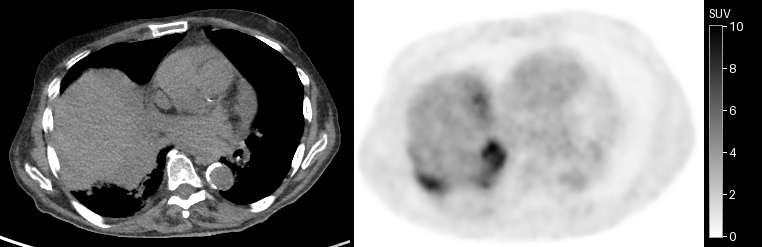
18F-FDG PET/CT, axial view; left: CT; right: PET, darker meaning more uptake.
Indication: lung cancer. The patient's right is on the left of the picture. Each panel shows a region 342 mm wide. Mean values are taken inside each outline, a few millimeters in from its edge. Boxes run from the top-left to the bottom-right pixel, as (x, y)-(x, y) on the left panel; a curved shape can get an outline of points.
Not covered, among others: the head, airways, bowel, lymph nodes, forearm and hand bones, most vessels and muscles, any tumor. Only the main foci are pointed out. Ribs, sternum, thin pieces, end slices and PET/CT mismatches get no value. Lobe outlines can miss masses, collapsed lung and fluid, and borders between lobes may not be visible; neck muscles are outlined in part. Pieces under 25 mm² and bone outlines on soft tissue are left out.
Level of the lung bases and upper abdomen.
[{"structure": "liver", "location": "(55, 70)-(141, 179)", "uptake": "mean SUV 3.5 away from the focus"}, {"structure": "lower lobe of the left lung", "location": "(221, 150)-(291, 204)", "uptake": "mean SUV 1.0, well below the liver"}, {"structure": "lower lobe of the right lung", "location": "outline (162, 150) (167, 150) (167, 152) (164, 157) (160, 182) (158, 183) (157, 189) (152, 198) (138, 212) (136, 208) (130, 207) (125, 213) (126, 215) (132, 215) (129, 216) (102, 216) (88, 209) (79, 201) (86, 206) (91, 202) (92, 198) (104, 191) (116, 191) (124, 196) (134, 199) (136, 198) (150, 177) (154, 167) (160, 161) (159, 153)", "uptake": "mean SUV 1.9, below the liver"}, {"structure": "middle lobe of the right lung", "location": "(104, 62)-(149, 82)"}, {"structure": "upper lobe of the left lung", "location": "(207, 29)-(303, 161)", "uptake": "mean SUV 0.7, well below the liver"}, {"structure": "upper lobe of the right lung", "location": "outline (173, 34) (180, 34) (180, 39) (163, 54) (151, 73) (135, 72) (118, 62) (105, 61) (85, 65) (77, 75) (64, 82) (73, 65) (107, 46) (144, 42)", "uptake": "mean SUV 0.6, well below the liver"}, {"structure": "left atrium", "location": "(169, 115)-(226, 151)", "uptake": "mean SUV 3.0, similar to the liver"}, {"structure": "aorta", "location": "(159, 56)-(194, 105) and (207, 163)-(234, 189)", "uptake": "mean SUV 3.2, similar to the liver"}, {"structure": "pulmonary artery", "location": "(199, 57)-(232, 93)", "uptake": "mean SUV 3.1, similar to the liver"}, {"structure": "left paraspinal muscles", "location": "(192, 205)-(236, 222)", "uptake": "mean SUV 1.4"}, {"structure": "right paraspinal muscles", "location": "(147, 207)-(180, 225)", "uptake": "mean SUV 1.2"}, {"structure": "left scapula", "location": "(302, 135)-(326, 167)"}, {"structure": "right scapula", "location": "(26, 165)-(51, 189)"}, {"structure": "sternum", "location": "(153, 22)-(186, 35)"}, {"structure": "vertebrae (parts of two levels)", "location": "(167, 152)-(199, 190) and (168, 194)-(203, 207) and (183, 211)-(188, 216)", "uptake": "mean SUV 2.4"}, {"structure": "right ribs", "location": "(66, 52)-(87, 68) and (48, 80)-(58, 97) and (43, 111)-(52, 131) and (48, 149)-(58, 176) and (75, 204)-(110, 227)"}, {"structure": "left ribs", "location": "(259, 38)-(281, 51) and (298, 70)-(308, 85) and (303, 100)-(311, 121) and (291, 146)-(303, 175) and (250, 198)-(272, 211)"}]
A focus of increased uptake lies in the liver, at (118, 92)-(132, 117); SUV up to 7.1 here.
There is also increased uptake at (123, 139)-(152, 187) and (64, 173)-(91, 192) (brightest of these: SUV up to 9.9 here).